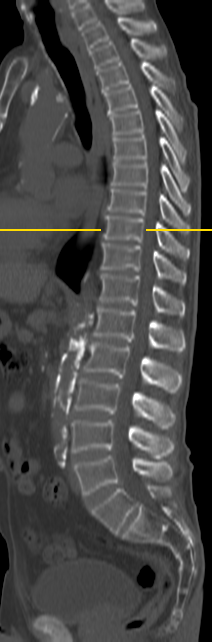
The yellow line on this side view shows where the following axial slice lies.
Level: T10.
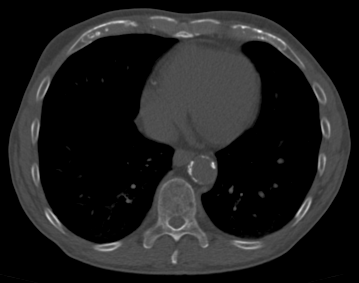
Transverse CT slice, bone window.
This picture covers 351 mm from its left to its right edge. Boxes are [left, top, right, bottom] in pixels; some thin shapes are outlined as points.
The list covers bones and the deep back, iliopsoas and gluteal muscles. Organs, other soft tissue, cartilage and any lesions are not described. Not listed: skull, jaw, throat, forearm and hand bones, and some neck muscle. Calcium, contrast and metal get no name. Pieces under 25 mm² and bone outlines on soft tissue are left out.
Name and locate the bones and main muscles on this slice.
The part of T9 is at [172, 251, 177, 262]. T10 at [143, 178, 207, 248]. Left rib 5: [273, 37, 304, 68]. Left rib 6 at [312, 83, 325, 103]. Left rib 7 at [322, 118, 330, 139]. The left rib 8 is at [318, 154, 325, 176]. Left rib 9: [292, 198, 310, 225]. Left rib 10: [231, 240, 261, 248]. The right rib 5 is at [68, 31, 94, 54]. Right rib 6 at [37, 77, 48, 100]. Right rib 7: [32, 120, 39, 143]. Right rib 8 at [32, 164, 39, 187]. The right rib 9 is at [44, 209, 65, 234]. Right rib 10 at [95, 241, 122, 250]. The sternum is at [170, 22, 198, 37]. Left paraspinal muscles at [181, 240, 236, 263]. Right paraspinal muscles: [123, 238, 171, 263].